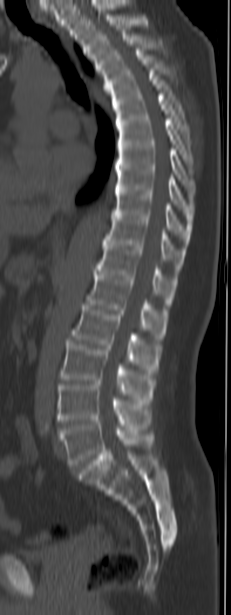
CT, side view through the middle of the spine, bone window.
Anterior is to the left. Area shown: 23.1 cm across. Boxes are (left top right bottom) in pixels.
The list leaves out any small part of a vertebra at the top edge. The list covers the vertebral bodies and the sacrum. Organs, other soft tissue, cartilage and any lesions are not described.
The vertebral bodies shown are:
C7: (53 0 72 15) (only partly shown)
T1: (65 10 85 31)
T2: (77 25 100 46)
T3: (90 43 112 65)
T4: (102 59 127 81)
T5: (113 79 139 99)
T6: (117 99 146 121)
T7: (120 120 153 144)
T8: (118 145 155 164)
T9: (118 170 154 189)
T10: (116 195 150 219)
T11: (110 220 147 246)
T12: (100 245 139 279)
L1: (90 278 130 309)
L2: (76 310 119 344)
L3: (61 345 107 379)
L4: (59 385 99 419)
L5: (63 425 103 464)
Sacrum and coccyx: (79 450 176 594)